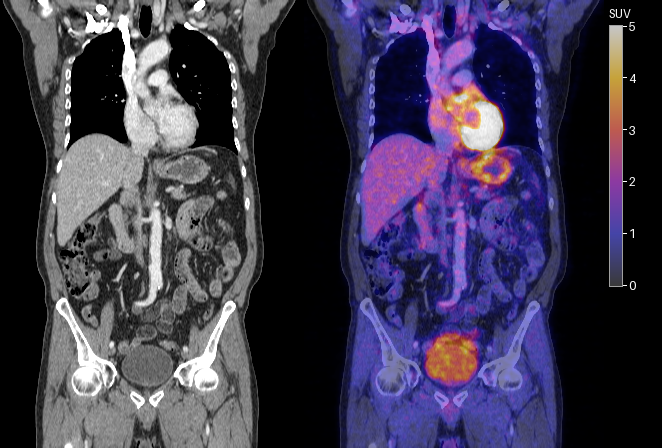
PET/CT with FDG, coronal view; left: CT; right: fused PET/CT.
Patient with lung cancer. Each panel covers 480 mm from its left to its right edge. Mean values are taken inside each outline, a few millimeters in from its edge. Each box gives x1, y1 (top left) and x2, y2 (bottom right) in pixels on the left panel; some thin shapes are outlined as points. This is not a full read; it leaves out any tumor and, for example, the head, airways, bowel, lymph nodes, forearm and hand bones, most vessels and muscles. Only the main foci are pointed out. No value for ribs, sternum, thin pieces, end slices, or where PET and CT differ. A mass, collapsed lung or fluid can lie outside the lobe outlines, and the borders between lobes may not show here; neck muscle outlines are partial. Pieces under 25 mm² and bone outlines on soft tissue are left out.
The plane lies in the middle of the trunk.
On this slice:
Urinary bladder: x1=121 y1=347 x2=172 y2=383; peak SUV 4.5 in this picture
Liver: x1=56 y1=135 x2=142 y2=245; SUVmean about 1.9
Left lower lobe: x1=191 y1=116 x2=236 y2=153; SUVmean about 0.4, well below the liver
Right lower lobe: x1=68 y1=105 x2=126 y2=147; SUVmean about 0.4, well below the liver
Right middle lobe: x1=70 y1=88 x2=125 y2=119; SUVmean about 0.5, well below the liver
Left upper lobe: x1=169 y1=24 x2=231 y2=134; SUVmean about 0.5, well below the liver
Right upper lobe: x1=71 y1=28 x2=123 y2=91; SUVmean about 0.4, well below the liver
Pancreas: x1=171 y1=187 x2=189 y2=200; SUVmean about 1.5, below the liver
Spleen: x1=229 y1=174 x2=234 y2=188
Stomach: x1=155 y1=156 x2=207 y2=185; SUVmean about 2.9, above the liver
Left thyroid lobe: x1=153 y1=0 x2=159 y2=25
Myocardium: outline 176,103 186,103 193,109 198,120 198,128 194,140 187,147 168,149 161,143 161,133 167,141 179,142 183,141 190,132 190,118 186,111 174,106; over SUV 5, where the scale ends
Left atrium: x1=157 y1=94 x2=172 y2=130
Right atrium: x1=123 y1=99 x2=156 y2=145; SUVmean about 2.1, similar to the liver
Left ventricle: x1=161 y1=107 x2=189 y2=141; over SUV 5, where the scale ends
Aorta: x1=148 y1=208 x2=161 y2=282 and x1=138 y1=41 x2=168 y2=76 and x1=136 y1=81 x2=148 y2=98 and x1=145 y1=105 x2=156 y2=113; SUVmean about 1.6, below the liver
Left external iliac artery: x1=183 y1=345 x2=187 y2=350
Left common iliac artery: x1=157 y1=283 x2=162 y2=288
Right iliac artery: x1=136 y1=283 x2=156 y2=306; SUVmean about 1.4, below the liver
Right external iliac artery: x1=109 y1=341 x2=114 y2=346
Left external iliac vein: x1=181 y1=351 x2=187 y2=357
Right external iliac vein: x1=109 y1=347 x2=114 y2=355
Inferior vena cava: x1=121 y1=163 x2=138 y2=207 and x1=131 y1=141 x2=147 y2=160 and x1=134 y1=232 x2=144 y2=265 and x1=133 y1=221 x2=135 y2=226; SUVmean about 1.6, below the liver
Portal and splenic vein: x1=166 y1=187 x2=173 y2=192 and x1=103 y1=182 x2=107 y2=185
Pulmonary artery: x1=145 y1=69 x2=167 y2=85; SUVmean about 1.5, below the liver
Left gluteus medius: x1=229 y1=328 x2=242 y2=357; SUVmean about 1.1
Right gluteus medius: x1=48 y1=322 x2=62 y2=372; SUVmean about 1.0
Left gluteus minimus: x1=220 y1=319 x2=234 y2=365; SUVmean about 1.1
Right gluteus minimus: x1=60 y1=317 x2=73 y2=363; SUVmean about 1.0
Left iliopsoas: x1=188 y1=311 x2=220 y2=357 and x1=205 y1=384 x2=224 y2=410; SUVmean about 0.8
Right iliopsoas: x1=74 y1=306 x2=111 y2=357 and x1=74 y1=401 x2=87 y2=415; SUVmean about 0.9
Left hip bone: outline 228,300 234,302 234,308 229,313 219,332 215,343 215,355 211,363 205,363 195,370 189,385 176,380 174,373 180,364 204,353 209,337 220,321 223,306; SUVmean about 0.8
Left pubic bone: x1=149 y1=390 x2=162 y2=406; SUVmean about 1.2
Right ilium and acetabulum: outline 62,296 67,300 70,312 88,346 98,358 108,360 114,366 116,378 109,387 104,385 102,375 95,370 80,368 80,364 77,361 77,341 70,324 56,308 56,302; SUVmean about 0.8
Right pubic bone: x1=130 y1=392 x2=144 y2=408; SUVmean about 1.2
Left clavicle: x1=194 y1=0 x2=203 y2=10
Right clavicle: x1=96 y1=4 x2=105 y2=14
Left femur: x1=194 y1=367 x2=217 y2=391; SUVmean about 0.7
Right femur: x1=71 y1=367 x2=101 y2=395 and x1=64 y1=442 x2=72 y2=447; SUVmean about 0.6
Right humerus: x1=38 y1=0 x2=51 y2=16
Right ribs: x1=101 y1=26 x2=111 y2=33 and x1=82 y1=39 x2=89 y2=48 and x1=68 y1=56 x2=74 y2=63 and x1=65 y1=69 x2=69 y2=80 and x1=65 y1=84 x2=69 y2=93 and x1=65 y1=99 x2=69 y2=108 and x1=65 y1=114 x2=69 y2=125 and x1=65 y1=133 x2=69 y2=145 and x1=57 y1=159 x2=61 y2=171 and x1=52 y1=193 x2=54 y2=201
Left ribs: x1=185 y1=22 x2=196 y2=29 and x1=207 y1=36 x2=217 y2=44 and x1=223 y1=52 x2=229 y2=57 and x1=229 y1=64 x2=234 y2=72 and x1=230 y1=79 x2=236 y2=89 and x1=232 y1=97 x2=236 y2=106 and x1=232 y1=116 x2=236 y2=128 and x1=235 y1=137 x2=239 y2=149 and x1=242 y1=167 x2=245 y2=175 and x1=246 y1=199 x2=248 y2=209
Increased uptake in or close to the urinary bladder lies at x1=141 y1=356 x2=144 y2=357 and x1=157 y1=345 x2=162 y2=353; highest among them: peak SUV 4.5 in this picture.